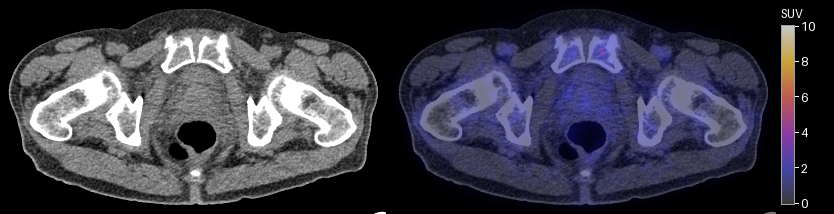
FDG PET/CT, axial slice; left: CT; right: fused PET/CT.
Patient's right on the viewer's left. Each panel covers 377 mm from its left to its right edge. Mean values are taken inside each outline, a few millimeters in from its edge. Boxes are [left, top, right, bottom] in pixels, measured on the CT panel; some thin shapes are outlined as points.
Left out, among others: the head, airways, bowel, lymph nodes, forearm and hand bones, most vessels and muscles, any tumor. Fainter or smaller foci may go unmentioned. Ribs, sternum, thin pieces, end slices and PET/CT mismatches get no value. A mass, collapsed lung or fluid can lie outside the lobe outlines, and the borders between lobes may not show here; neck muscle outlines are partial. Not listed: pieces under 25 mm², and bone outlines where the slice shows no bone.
Pelvic level.
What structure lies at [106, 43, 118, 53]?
Right femoral artery.
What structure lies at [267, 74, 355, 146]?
Left femur, SUVmean about 0.7.
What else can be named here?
Right gluteus maximus: [48, 143, 176, 193]; SUVmean about 0.6
Coccyx or lowest sacrum: [191, 171, 199, 177]
Left femoral artery: [272, 46, 281, 56]
Right iliopsoas: [72, 48, 104, 70]; SUVmean about 0.7
Right pubic bone: [162, 37, 193, 73]; SUVmean about 1.7
Right femur: [30, 69, 121, 141]; SUVmean about 0.7
Right ischium: [106, 97, 142, 145]; SUVmean about 1.2
Left gluteus maximus: [211, 151, 338, 190]; SUVmean about 0.6
Left iliopsoas: [286, 49, 319, 82]; SUVmean about 0.7
Right femoral vein: [117, 45, 125, 53]
Left acetabulum and ischium: [248, 97, 281, 145]; SUVmean about 1.1
Left pubic bone: [197, 35, 231, 71]; SUVmean about 1.9
Urinary bladder: [181, 67, 216, 84] and [172, 89, 197, 100]; peak SUV 2.1 in this picture
Left femoral vein: [262, 46, 271, 56]